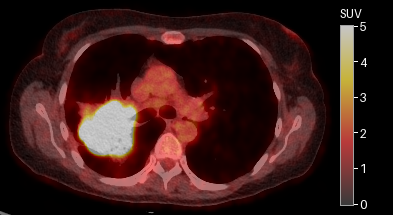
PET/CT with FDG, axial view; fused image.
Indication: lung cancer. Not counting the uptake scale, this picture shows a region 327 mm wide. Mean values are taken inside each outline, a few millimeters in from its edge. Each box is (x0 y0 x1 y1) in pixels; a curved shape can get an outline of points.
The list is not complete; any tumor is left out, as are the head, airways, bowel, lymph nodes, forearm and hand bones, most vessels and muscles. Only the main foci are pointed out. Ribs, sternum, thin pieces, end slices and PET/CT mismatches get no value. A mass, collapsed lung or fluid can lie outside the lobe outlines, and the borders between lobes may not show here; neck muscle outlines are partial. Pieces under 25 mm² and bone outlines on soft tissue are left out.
The slice passes through the chest.
Anatomy and uptake:
Lower lobe of the left lung: (185 125 263 181); mean SUV 0.4
Lower lobe of the right lung: outline 153,119 161,119 163,129 143,166 134,174 124,177 101,174 82,158 79,148 95,155 98,160 107,161 110,168 126,167 125,161 134,147 135,136 142,125; mean SUV 0.7
Upper lobe of the left lung: (155 38 275 149); mean SUV 0.3
Upper lobe of the right lung: (65 35 160 141) and (133 127 140 135); mean SUV 0.3
Aorta: (145 65 177 95) and (175 121 197 141); mean SUV 2.0
Pulmonary artery: (175 93 199 117)
Left paraspinal muscles: (170 177 194 194); mean SUV 0.9
Right paraspinal muscles: (141 176 162 191); mean SUV 0.9
Left scapula: (270 116 301 161)
Right scapula: (36 104 64 155)
Sternum: (161 31 183 43)
Vertebrae (parts of two levels): (155 134 181 158) and (155 164 161 170) and (171 165 179 171) and (154 170 180 185); mean SUV 2.0
Right ribs: (73 46 86 62) and (59 85 65 104) and (61 125 67 140) and (72 153 83 168) and outline 151,156 154,159 153,166 140,181 120,185 104,181 105,179 123,179 138,173 149,163
Left ribs: (246 41 260 53) and (273 84 280 100) and (274 121 280 137) and (251 156 266 175) and outline 183,157 188,168 199,179 227,187 205,189 192,183 181,166
An area of increased uptake lies in the chest, right of the midline, next to the lower lobe of the right lung, covering (79 100 136 155); peak above the display maximum of SUV 5.